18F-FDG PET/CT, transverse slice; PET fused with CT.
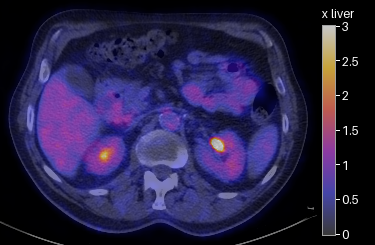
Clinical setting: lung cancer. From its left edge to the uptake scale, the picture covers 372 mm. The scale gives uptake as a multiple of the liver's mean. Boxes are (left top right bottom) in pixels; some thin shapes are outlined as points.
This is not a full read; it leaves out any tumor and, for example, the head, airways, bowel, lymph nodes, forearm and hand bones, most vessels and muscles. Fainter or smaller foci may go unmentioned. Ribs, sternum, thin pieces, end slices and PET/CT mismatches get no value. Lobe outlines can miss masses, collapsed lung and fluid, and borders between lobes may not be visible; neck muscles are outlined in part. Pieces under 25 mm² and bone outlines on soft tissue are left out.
The slice passes through the abdomen.
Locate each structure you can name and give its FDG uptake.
Gallbladder (65 64 93 98): mean uptake 0.3 times the liver's. The left kidney is at (195 130 244 179), mean uptake 1.0 times the liver's. Right kidney (87 136 125 174): mean uptake 1.4 times the liver's. The liver is at (37 68 103 176), mean uptake on this slice 1.0 times the whole liver's mean. The pancreas is at (123 81 146 116), mean uptake 0.5 times the liver's. Spleen (247 125 277 177): mean uptake 0.7 times the liver's. Aorta, (159 110 178 129), mean uptake 0.7 times the liver's. Inferior vena cava: (131 114 142 124). The left deep back muscles are at (167 185 234 220), mean uptake 0.4 times the liver's. Right deep back muscles, (89 186 151 217), mean uptake 0.4 times the liver's. Left psoas: (188 163 192 170). Right psoas at (130 155 136 168). Vertebrae (parts of two levels): (138 132 184 166) and (143 172 152 189) and (171 174 176 184) and (150 177 172 209). Right ribs at (39 70 48 81) and (27 106 32 130) and (44 165 59 181) and (89 190 106 194). Left ribs: (283 114 288 131) and (262 166 276 183) and (218 193 236 198).
On PET there is increased uptake at (210 138 223 151), in or next to the left kidney (peak over 3 x liver, where the scale ends). On PET there is increased uptake at (100 151 108 159), in or next to the right kidney (peak uptake 2.8 times the liver's mean).